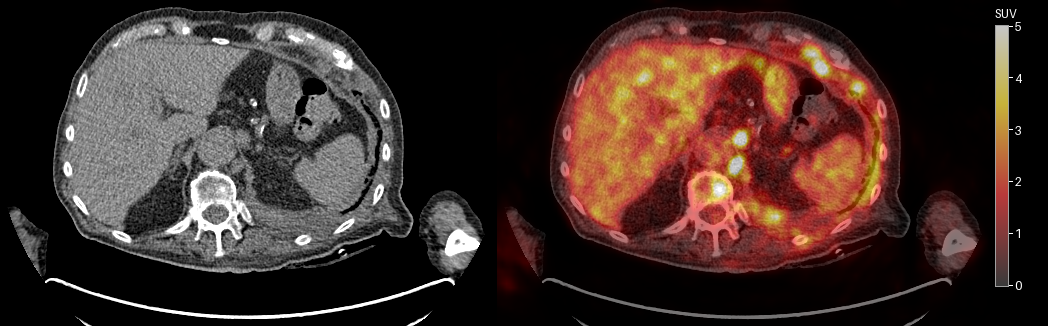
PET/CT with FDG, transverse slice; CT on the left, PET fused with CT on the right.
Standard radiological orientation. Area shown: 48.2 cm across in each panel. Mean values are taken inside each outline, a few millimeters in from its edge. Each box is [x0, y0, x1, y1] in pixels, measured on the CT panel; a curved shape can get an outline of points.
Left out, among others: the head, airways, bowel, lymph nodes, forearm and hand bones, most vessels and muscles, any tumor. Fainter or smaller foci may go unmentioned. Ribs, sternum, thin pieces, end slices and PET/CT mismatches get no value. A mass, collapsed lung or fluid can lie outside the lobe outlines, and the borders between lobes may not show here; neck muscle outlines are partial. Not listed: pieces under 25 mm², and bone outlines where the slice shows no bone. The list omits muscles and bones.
Abdomen.
| Structure | Location | Uptake |
|---|---|---|
| left adrenal gland | [270, 153, 277, 160] | - |
| right adrenal gland | [167, 144, 183, 172] | - |
| liver | [72, 39, 248, 225] | SUVmean 2.5 outside the focus |
| spleen | [295, 133, 366, 209] | SUVmean 2.4, similar to the liver |
| stomach | [266, 63, 300, 126] | SUVmean 2.6; in or next to it: peak SUV 4.2 in this picture |
| aorta | [198, 133, 235, 165] | SUVmean 2.1, below the liver |
| inferior vena cava | [172, 130, 191, 143] | - |
| portal and splenic vein | [153, 98, 163, 115] | - |
There is a focus of increased uptake in the spine (peak above SUV 5, the top of the scale), at [216, 181, 230, 197]. A focus of increased uptake lies in the liver, at [141, 73, 152, 82]; peak SUV 4.8 in this picture.
There is also increased uptake at [308, 49, 331, 74], [232, 156, 245, 174], [356, 83, 364, 92] and [273, 213, 281, 219] (highest among them: peak above SUV 5, the top of the scale), outside the named organs. Uptake is also increased at [237, 131, 249, 145] (peak above SUV 5, the top of the scale).